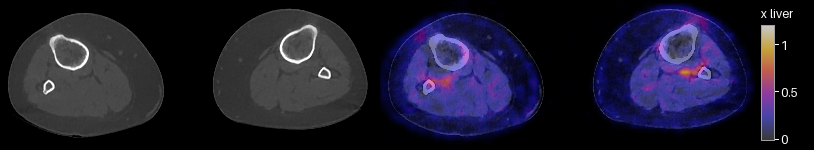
FDG PET/CT, axial slice (bone window); left: CT; right: fused PET/CT.
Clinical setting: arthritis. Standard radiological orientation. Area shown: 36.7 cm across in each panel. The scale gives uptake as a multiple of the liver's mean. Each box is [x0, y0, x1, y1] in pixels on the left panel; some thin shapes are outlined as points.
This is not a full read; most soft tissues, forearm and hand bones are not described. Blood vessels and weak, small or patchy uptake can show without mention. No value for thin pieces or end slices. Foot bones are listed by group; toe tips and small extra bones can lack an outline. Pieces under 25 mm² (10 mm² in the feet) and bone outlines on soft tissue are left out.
Lower legs.
| Structure | Location | Uptake |
|---|---|---|
| left fibula | [318, 67, 331, 78] | - |
| right fibula | [43, 79, 54, 93] | - |
| left tibia | [280, 24, 319, 64] | mean uptake 0.1 times the liver's |
| right tibia | [48, 33, 88, 70] | mean uptake 0.2 times the liver's |